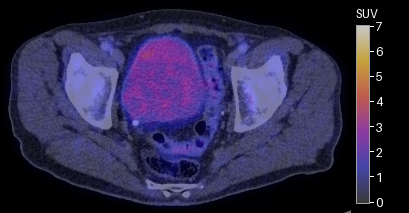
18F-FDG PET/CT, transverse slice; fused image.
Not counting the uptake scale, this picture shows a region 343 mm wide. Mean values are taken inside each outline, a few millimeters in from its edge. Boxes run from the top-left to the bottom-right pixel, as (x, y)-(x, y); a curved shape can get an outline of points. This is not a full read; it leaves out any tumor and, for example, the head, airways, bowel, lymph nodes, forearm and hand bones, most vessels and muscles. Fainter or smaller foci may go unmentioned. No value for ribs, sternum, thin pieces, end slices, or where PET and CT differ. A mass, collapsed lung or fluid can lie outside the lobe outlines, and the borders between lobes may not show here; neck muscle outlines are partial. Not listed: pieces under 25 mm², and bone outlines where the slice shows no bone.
Pelvic level.
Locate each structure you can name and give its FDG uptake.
[{"structure": "urinary bladder", "location": "(122, 36)-(201, 118)", "uptake": "peak SUV 3.4 in this picture"}, {"structure": "left external iliac or femoral artery", "location": "(238, 44)-(248, 52)"}, {"structure": "right external iliac or femoral artery", "location": "(100, 41)-(110, 49)"}, {"structure": "left external iliac or femoral vein", "location": "(225, 50)-(239, 66)"}, {"structure": "right external iliac or femoral vein", "location": "(109, 48)-(124, 64)"}, {"structure": "left gluteus maximus", "location": "(212, 130)-(327, 187)", "uptake": "SUVmean 0.6"}, {"structure": "right gluteus maximus", "location": "outline (21, 108) (41, 124) (93, 142) (130, 170) (144, 189) (121, 186) (57, 160) (26, 127)", "uptake": "SUVmean 0.6"}, {"structure": "left gluteus medius", "location": "(282, 64)-(331, 135)", "uptake": "SUVmean 0.6"}, {"structure": "right gluteus medius", "location": "(18, 54)-(62, 127)", "uptake": "SUVmean 0.6"}, {"structure": "left gluteus minimus", "location": "outline (300, 61) (308, 65) (301, 95) (281, 120) (266, 126) (288, 93) (295, 67)", "uptake": "SUVmean 0.6"}, {"structure": "right gluteus minimus", "location": "outline (48, 54) (53, 56) (57, 78) (80, 120) (61, 110) (44, 80) (43, 67)", "uptake": "SUVmean 0.7"}, {"structure": "left iliopsoas", "location": "(241, 39)-(287, 66)", "uptake": "SUVmean 0.8"}, {"structure": "right iliopsoas", "location": "(65, 36)-(110, 66)", "uptake": "SUVmean 0.8"}, {"structure": "left ilium and acetabulum", "location": "(231, 56)-(285, 132)", "uptake": "SUVmean 1.0"}, {"structure": "right ilium and acetabulum", "location": "(66, 53)-(117, 127)", "uptake": "SUVmean 1.0"}, {"structure": "sacrum", "location": "(146, 181)-(194, 195)"}]